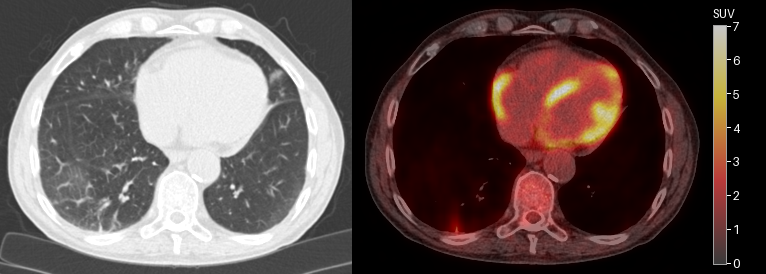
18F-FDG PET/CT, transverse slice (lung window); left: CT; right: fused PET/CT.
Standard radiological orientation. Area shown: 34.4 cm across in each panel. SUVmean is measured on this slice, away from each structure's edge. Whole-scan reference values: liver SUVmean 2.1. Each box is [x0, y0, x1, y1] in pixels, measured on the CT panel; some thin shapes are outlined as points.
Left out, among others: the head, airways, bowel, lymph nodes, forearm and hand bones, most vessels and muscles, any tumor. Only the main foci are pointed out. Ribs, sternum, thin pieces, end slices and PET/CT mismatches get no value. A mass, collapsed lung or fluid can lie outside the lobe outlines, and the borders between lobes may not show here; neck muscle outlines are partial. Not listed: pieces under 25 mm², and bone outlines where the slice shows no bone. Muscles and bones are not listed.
Thoracic level.
Left lower lobe [202, 99, 308, 232]: SUVmean 0.4, well below the liver. Right lower lobe [38, 96, 169, 231]: SUVmean 0.5, well below the liver. Right middle lobe, [44, 36, 171, 106], SUVmean 0.3, well below the liver. Left upper lobe, outline 218,38 244,39 260,46 288,73 300,98 270,105 269,81 255,59 225,45, SUVmean 0.4, well below the liver. Myocardium outline 241,62 260,67 266,76 268,103 254,131 234,143 221,143 216,138 237,132 255,112 261,98 258,75 251,69 242,69 228,78 214,94 204,98 195,107 194,115 188,106 195,93 210,79: SUVmean 5.3, well above the liver. Left atrium [187, 118, 215, 140]: SUVmean 2.0, similar to the liver. The right atrium is at [133, 69, 187, 141], SUVmean 2.6, above the liver. Left ventricle, [195, 70, 260, 137], SUVmean 2.6, above the liver. Right ventricle [159, 47, 240, 106]: SUVmean 1.8, similar to the liver. The aorta is at [187, 149, 218, 181], SUVmean 1.6, below the liver. Inferior vena cava at [144, 130, 175, 145].